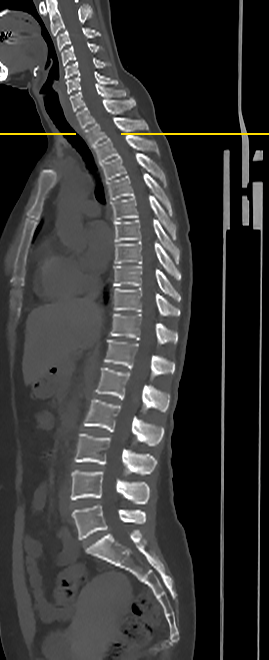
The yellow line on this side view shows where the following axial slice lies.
The line crosses the T2 vertebral body.
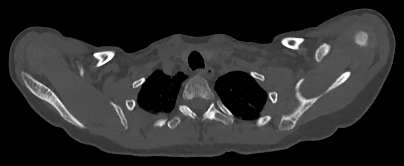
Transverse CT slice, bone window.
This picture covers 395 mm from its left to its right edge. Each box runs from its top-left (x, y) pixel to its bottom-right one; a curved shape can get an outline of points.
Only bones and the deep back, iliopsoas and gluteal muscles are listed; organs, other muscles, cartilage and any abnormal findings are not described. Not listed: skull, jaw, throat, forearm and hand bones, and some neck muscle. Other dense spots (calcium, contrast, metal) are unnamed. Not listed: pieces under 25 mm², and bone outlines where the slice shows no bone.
Anatomy:
T2 vertebra: (183, 76) to (213, 98) and (180, 108) to (194, 118)
Part of T3: (204, 104) to (231, 124) and (167, 116) to (179, 127) and (180, 105) to (194, 115)
Left 1st rib: (250, 71) to (263, 80)
Left 2nd rib: (269, 91) to (276, 103)
Left 3rd rib: (255, 116) to (269, 126) and (216, 100) to (229, 115)
Right 1st rib: (132, 78) to (145, 87)
Right 2nd rib: (126, 99) to (134, 109)
Right 3rd rib: (149, 118) to (169, 127)
Left clavicle: (278, 37) to (301, 48)
Right clavicle: (96, 49) to (118, 63)
Left humerus: (347, 24) to (375, 53)
Left scapula: outline (340, 72) (349, 72) (347, 79) (317, 100) (289, 131) (284, 131) (282, 120) (292, 116) (304, 102) (301, 92) (305, 80) (309, 78) (305, 92) (312, 95) and (316, 37) to (346, 63)
Right scapula: outline (26, 75) (51, 89) (92, 131) (70, 125) (48, 100) (30, 92) (23, 83) and (59, 55) to (86, 79) and (109, 104) to (126, 128)
Left deep back muscles: (204, 122) to (231, 140)
Right deep back muscles: (170, 119) to (196, 140)